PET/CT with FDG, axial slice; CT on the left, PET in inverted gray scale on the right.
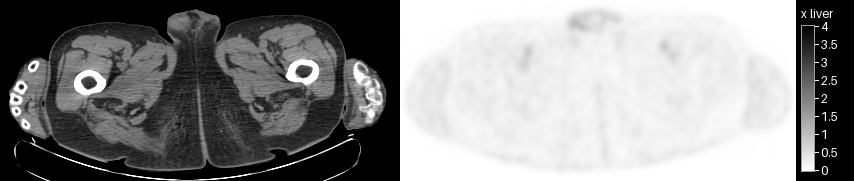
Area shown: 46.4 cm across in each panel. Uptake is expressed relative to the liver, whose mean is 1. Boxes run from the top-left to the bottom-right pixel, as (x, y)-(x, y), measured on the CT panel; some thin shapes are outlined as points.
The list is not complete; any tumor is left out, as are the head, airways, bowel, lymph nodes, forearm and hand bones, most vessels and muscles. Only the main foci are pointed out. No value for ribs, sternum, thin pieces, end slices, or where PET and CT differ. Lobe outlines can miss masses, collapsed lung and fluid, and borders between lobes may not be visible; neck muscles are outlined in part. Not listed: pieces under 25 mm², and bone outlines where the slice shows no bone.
Level of the upper thighs, below the pelvic bones.
| Structure | Location | Uptake |
|---|---|---|
| left gluteus maximus | (265, 99)-(303, 134) | mean uptake 0.2 times the liver's |
| right gluteus maximus | (88, 110)-(145, 145) | mean uptake 0.2 times the liver's |
| left femur | (286, 59)-(318, 84) | mean uptake 0.2 times the liver's |
| right femur | (74, 70)-(105, 95) | mean uptake 0.3 times the liver's |